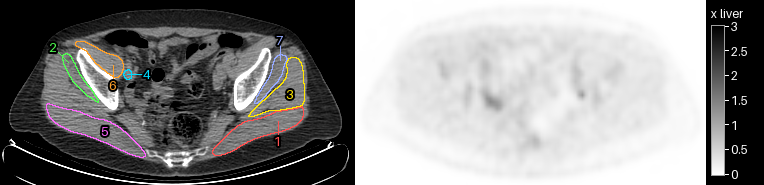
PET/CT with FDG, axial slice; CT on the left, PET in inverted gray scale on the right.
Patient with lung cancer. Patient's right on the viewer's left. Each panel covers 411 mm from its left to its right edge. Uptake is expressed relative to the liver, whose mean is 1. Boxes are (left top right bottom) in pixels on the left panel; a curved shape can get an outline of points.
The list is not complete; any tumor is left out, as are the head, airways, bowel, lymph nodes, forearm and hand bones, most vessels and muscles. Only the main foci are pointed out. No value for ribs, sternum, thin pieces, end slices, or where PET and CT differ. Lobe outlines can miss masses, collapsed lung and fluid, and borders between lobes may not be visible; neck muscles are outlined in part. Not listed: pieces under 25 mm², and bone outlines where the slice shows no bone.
Pelvis.
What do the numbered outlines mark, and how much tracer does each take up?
1: left gluteus maximus, mean uptake 0.2 times the liver's
2: right gluteus minimus, mean uptake 0.3 times the liver's
3: left gluteus medius, mean uptake 0.3 times the liver's
4: right external iliac vein
5: right gluteus maximus, mean uptake 0.3 times the liver's
6: right iliopsoas, mean uptake 0.4 times the liver's
7: left gluteus minimus, mean uptake 0.3 times the liver's
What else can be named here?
Left external iliac artery: (215 64 221 69)
Right external iliac artery: (126 61 131 68)
Left external iliac vein: (213 70 225 85)
Right gluteus medius: (44 59 84 108); mean uptake 0.3 times the liver's
Left iliopsoas: (221 38 273 77); mean uptake 0.3 times the liver's
Left ilium: (234 49 271 110); mean uptake 0.5 times the liver's
Right ilium: (76 49 117 109); mean uptake 0.5 times the liver's
Sacrum: (147 148 206 166)